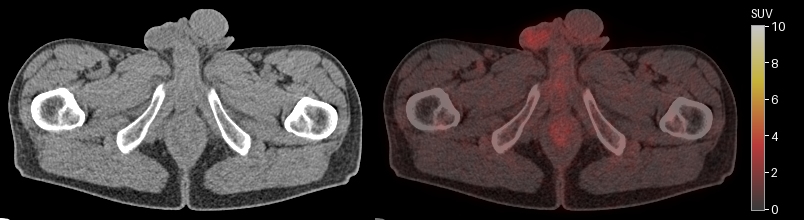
18F-FDG PET/CT, axial slice; CT on the left, PET fused with CT on the right.
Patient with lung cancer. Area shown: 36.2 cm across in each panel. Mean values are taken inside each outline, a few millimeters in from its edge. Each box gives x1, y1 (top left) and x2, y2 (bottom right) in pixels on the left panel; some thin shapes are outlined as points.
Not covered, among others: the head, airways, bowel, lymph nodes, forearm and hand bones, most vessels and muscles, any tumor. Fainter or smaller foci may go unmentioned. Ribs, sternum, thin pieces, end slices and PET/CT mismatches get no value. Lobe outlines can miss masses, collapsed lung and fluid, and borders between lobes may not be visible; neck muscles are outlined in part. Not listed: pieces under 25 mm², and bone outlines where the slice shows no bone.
Pelvis.
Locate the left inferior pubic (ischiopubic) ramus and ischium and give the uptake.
Outline 211,88 228,118 250,138 244,155 223,138 206,97; SUVmean 0.9.
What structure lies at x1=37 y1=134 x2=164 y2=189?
Right gluteus maximus, SUVmean 0.5.
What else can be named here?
Left gluteus maximus: x1=208 y1=147 x2=329 y2=192; SUVmean 0.6
Right femur: x1=31 y1=88 x2=84 y2=131; SUVmean 0.5
Left femur: x1=285 y1=97 x2=337 y2=139; SUVmean 0.6
Right inferior pubic (ischiopubic) ramus and ischium: outline 162,84 164,97 144,137 132,149 122,152 117,144 117,133 148,109 157,87; SUVmean 0.9